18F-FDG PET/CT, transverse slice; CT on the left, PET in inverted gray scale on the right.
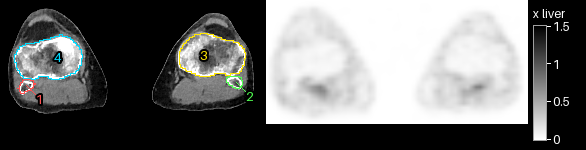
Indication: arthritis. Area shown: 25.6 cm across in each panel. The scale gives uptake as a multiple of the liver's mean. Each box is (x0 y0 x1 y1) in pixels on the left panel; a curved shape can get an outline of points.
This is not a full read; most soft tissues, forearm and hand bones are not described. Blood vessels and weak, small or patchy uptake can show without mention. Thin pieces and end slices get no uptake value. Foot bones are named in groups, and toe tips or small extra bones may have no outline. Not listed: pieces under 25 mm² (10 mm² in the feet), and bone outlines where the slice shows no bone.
At or near the knees.
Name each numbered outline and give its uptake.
1: right fibula
2: left fibula
3: left tibia, mean uptake 0.1 times the liver's
4: right tibia, mean uptake 0.1 times the liver's